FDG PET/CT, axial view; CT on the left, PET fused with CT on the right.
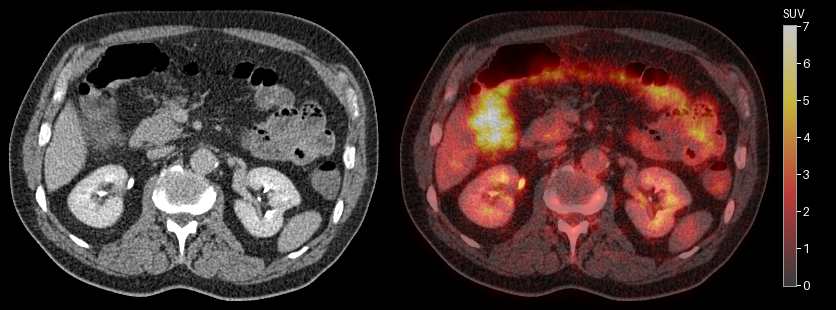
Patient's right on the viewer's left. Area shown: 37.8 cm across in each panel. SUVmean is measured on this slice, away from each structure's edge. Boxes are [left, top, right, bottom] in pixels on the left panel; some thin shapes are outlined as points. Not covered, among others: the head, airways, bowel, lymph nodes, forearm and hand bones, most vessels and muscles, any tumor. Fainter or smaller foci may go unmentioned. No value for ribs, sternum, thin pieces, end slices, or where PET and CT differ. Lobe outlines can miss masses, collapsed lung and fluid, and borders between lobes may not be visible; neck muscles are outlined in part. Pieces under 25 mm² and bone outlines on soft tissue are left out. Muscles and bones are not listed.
Abdomen.
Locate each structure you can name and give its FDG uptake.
Anatomy and uptake:
- Left kidney: [234, 167, 299, 236]; SUVmean 2.7
- Right kidney: [67, 165, 126, 227]; SUVmean 2.6
- Liver: [44, 100, 86, 190]; SUVmean 2.1
- Pancreas: [140, 97, 183, 144]; SUVmean 2.1
- Spleen: [278, 211, 320, 250]
- Aorta: [191, 148, 216, 173]; SUVmean 1.8
- Inferior vena cava: [147, 147, 173, 158]
On PET there is increased uptake at [262, 220, 268, 224] and [277, 196, 283, 203], in or next to the left kidney (brightest of these: peak SUV 4.7 in this picture). Increased uptake in or close to the right kidney lies at [111, 173, 115, 181] and [128, 180, 131, 187]; brightest of these: peak SUV 4.4 in this picture.
There is increased uptake outside the named organs at [260, 87, 276, 96] (peak SUV 5.0 in this picture). Uptake is also increased at [78, 86, 123, 149] (peak above SUV 7, the top of the scale).